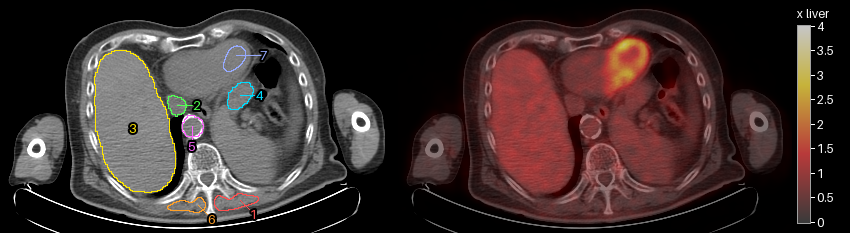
PET/CT with FDG, transverse slice; left: CT; right: fused PET/CT.
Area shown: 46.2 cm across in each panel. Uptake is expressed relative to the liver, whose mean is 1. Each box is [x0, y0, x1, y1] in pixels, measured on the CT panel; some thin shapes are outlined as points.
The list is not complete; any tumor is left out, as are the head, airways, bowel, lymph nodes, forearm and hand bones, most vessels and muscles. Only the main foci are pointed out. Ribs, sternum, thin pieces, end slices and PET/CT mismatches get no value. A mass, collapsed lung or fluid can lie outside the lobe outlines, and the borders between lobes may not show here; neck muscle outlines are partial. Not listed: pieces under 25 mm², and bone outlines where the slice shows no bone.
Lower chest and upper abdomen.
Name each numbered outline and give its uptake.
1: left deep back muscles, mean uptake 0.4 times the liver's
2: inferior vena cava, mean uptake 0.7 times the liver's
3: liver, here 1.0 times the whole liver's mean
4: stomach, mean uptake 0.8 times the liver's
5: aorta, mean uptake 0.7 times the liver's
6: right deep back muscles, mean uptake 0.4 times the liver's
7: left ventricle
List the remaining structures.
Right lower lobe: outline 180,117 180,137 184,154 179,178 170,191 159,194 176,173 178,155 171,131 171,120
Left upper lobe: [258, 35, 274, 45]
Spleen: [213, 105, 277, 182] and [285, 108, 299, 146]; mean uptake 0.7 times the liver's
Myocardium: [207, 40, 250, 91]; peak uptake 3.2 times the liver's mean
Right ventricle: [164, 43, 224, 94]; mean uptake 0.7 times the liver's
Left humerus: [352, 111, 369, 131]; mean uptake 0.2 times the liver's
Right humerus: [27, 138, 44, 157]; mean uptake 0.2 times the liver's
Sternum: [167, 35, 202, 50]
Vertebrae (parts of two levels): [185, 143, 233, 201] and [206, 192, 213, 214]; mean uptake 0.6 times the liver's
Right ribs: [100, 41, 114, 51] and [88, 56, 97, 70] and [87, 82, 92, 95] and [86, 103, 92, 116] and [89, 132, 96, 150] and outline 186,175 189,178 189,182 180,196 161,203 159,200 178,189 and [107, 176, 134, 200]
Left ribs: [266, 33, 282, 44] and [290, 53, 298, 65] and [299, 73, 306, 85] and [305, 93, 311, 107] and [306, 124, 312, 141] and [280, 168, 300, 188] and [224, 170, 257, 191]